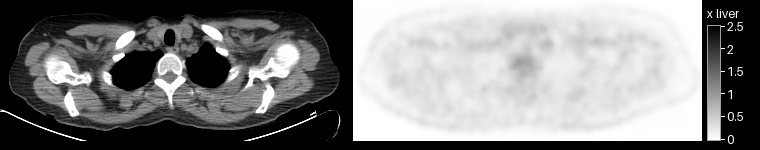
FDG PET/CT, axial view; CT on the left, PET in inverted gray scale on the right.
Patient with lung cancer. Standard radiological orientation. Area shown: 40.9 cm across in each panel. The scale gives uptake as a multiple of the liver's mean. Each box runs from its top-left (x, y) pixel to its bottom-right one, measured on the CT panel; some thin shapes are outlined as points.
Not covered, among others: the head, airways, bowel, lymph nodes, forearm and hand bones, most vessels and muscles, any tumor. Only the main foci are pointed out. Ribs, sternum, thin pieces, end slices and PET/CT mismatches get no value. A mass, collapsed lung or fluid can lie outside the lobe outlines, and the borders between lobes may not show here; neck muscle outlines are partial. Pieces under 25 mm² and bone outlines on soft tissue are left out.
Level of the thoracic inlet.
| Structure | Location | Uptake |
|---|---|---|
| left upper lobe | (187, 44) to (228, 86) | mean uptake 0.2 times the liver's |
| right upper lobe | (111, 50) to (161, 89) | mean uptake 0.2 times the liver's |
| left thyroid lobe | (169, 25) to (181, 40) | - |
| right thyroid lobe | (157, 26) to (168, 39) | - |
| left deep back muscles | (174, 86) to (194, 106) | mean uptake 0.4 times the liver's |
| right deep back muscles | (144, 86) to (165, 105) | mean uptake 0.3 times the liver's |
| left clavicle | (203, 26) to (222, 41) | - |
| right clavicle | (115, 32) to (133, 49) | - |
| left humerus | (271, 42) to (299, 72) | mean uptake 0.2 times the liver's |
| right humerus | (43, 54) to (69, 77) | - |
| left scapula | outline (270, 59) (279, 70) (287, 73) (283, 77) (271, 77) (266, 81) (274, 91) (274, 96) (264, 111) (258, 111) (266, 82) (254, 77) (253, 85) (249, 84) (248, 71) (251, 66) (261, 67) | mean uptake 0.2 times the liver's |
| right scapula | (50, 67) to (91, 85) and (64, 92) to (77, 115) | mean uptake 0.3 times the liver's |
| vertebra | (157, 54) to (181, 74) and outline (178, 78) (183, 78) (184, 80) (174, 89) (171, 95) (171, 106) (168, 95) (155, 81) (160, 80) (170, 84) | - |
| right ribs | (114, 54) to (123, 61) and (104, 73) to (111, 84) | - |
| left ribs | (216, 49) to (227, 56) and (227, 68) to (237, 80) | - |